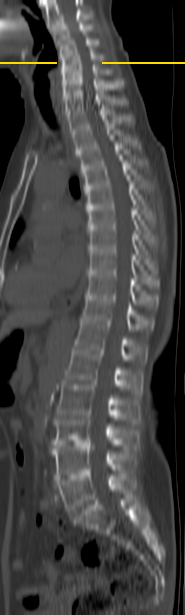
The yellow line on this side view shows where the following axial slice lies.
The slice is at C5.
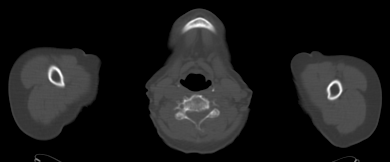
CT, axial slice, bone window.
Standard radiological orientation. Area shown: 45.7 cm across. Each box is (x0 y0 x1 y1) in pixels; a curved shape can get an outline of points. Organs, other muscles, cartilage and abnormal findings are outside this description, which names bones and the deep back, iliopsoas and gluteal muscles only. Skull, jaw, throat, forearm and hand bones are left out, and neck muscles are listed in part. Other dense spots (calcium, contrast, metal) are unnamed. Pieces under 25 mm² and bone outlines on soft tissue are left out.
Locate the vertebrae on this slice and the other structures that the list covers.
[{"structure": "C5", "location": "(175 94 208 122) and (206 114 217 117)"}, {"structure": "part of C6", "location": "(210 109 219 114)"}, {"structure": "left humerus", "location": "(327 79 342 100)"}, {"structure": "right humerus", "location": "(47 65 64 87)"}, {"structure": "left paraspinal muscles (part)", "location": "(205 123 214 133)"}]